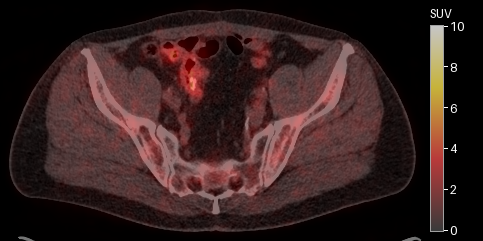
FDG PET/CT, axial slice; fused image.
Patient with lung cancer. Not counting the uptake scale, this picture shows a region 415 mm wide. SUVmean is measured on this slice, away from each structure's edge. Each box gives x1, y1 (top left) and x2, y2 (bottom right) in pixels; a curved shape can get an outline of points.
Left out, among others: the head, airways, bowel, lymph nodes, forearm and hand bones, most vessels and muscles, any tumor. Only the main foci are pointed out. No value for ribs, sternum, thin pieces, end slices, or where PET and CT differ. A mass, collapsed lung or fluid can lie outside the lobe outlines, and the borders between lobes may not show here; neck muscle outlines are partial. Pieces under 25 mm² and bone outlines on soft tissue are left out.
Pelvic level.
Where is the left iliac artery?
At x1=257 y1=87 x2=265 y2=97.
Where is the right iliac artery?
At x1=163 y1=89 x2=172 y2=99.
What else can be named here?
Left deep back muscles: x1=226 y1=195 x2=248 y2=211; SUVmean 0.8
Right iliopsoas: x1=96 y1=50 x2=159 y2=116; SUVmean 1.0
Right ilium: outline 83,49 90,50 111,96 132,114 155,124 156,139 161,143 167,160 165,180 160,182 157,179 140,156 131,135 97,105 89,85 88,60 82,53; SUVmean 1.6
Left ilium: outline 343,44 350,44 353,53 345,61 338,100 332,108 299,130 278,176 265,185 263,167 273,137 271,127 276,121 301,114 320,96 339,65; SUVmean 1.8
Sacrum: outline 162,127 176,138 176,151 183,161 213,167 229,160 244,163 251,156 253,138 270,127 272,136 265,149 261,186 257,186 258,190 253,194 242,191 217,200 218,213 213,213 212,199 196,193 202,190 199,177 186,176 185,186 193,193 179,196 168,186 171,167 165,147 157,136 157,130; SUVmean 1.4
Right gluteus medius: x1=48 y1=74 x2=138 y2=162; SUVmean 0.9
Right deep back muscles: x1=182 y1=195 x2=208 y2=210; SUVmean 0.7
Left iliac vein: x1=253 y1=98 x2=265 y2=119
Left iliopsoas: x1=268 y1=47 x2=339 y2=116; SUVmean 0.9
Right gluteus minimus: outline 76,61 81,61 84,66 88,91 96,105 121,127 124,134 92,119 83,109 71,79 71,67; SUVmean 1.1
Right iliac vein: x1=168 y1=97 x2=179 y2=108
Right gluteus maximus: x1=46 y1=149 x2=175 y2=211; SUVmean 0.8
Left gluteus medius: x1=293 y1=74 x2=379 y2=162; SUVmean 1.0
Left gluteus minimus: outline 353,57 361,66 362,77 352,105 339,116 311,128 310,124 339,100 346,61; SUVmean 0.9
Left gluteus maximus: x1=263 y1=155 x2=370 y2=208; SUVmean 0.8